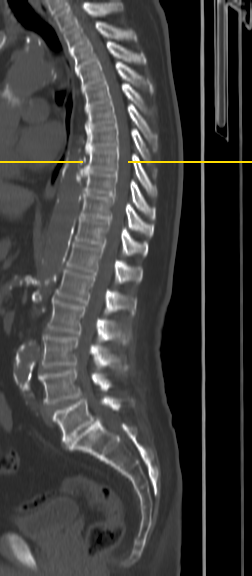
The yellow line on this side view shows where the following axial slice lies.
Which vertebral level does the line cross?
The slice is at T8.
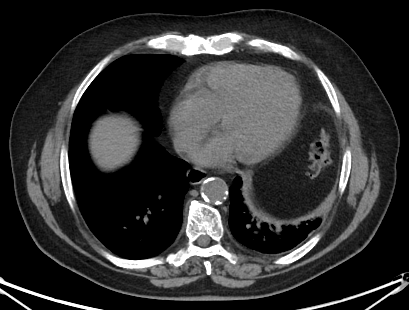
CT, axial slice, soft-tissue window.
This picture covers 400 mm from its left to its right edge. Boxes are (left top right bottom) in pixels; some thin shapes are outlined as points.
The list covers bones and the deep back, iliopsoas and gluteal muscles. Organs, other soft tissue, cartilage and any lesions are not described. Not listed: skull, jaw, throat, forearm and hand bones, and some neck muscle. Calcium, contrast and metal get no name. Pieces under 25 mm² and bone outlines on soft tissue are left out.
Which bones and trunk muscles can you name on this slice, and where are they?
[{"structure": "part of T7", "location": "(204 261 209 273)"}, {"structure": "T8 vertebra", "location": "(172 201 236 265)"}, {"structure": "left 5th rib", "location": "(281 47 299 59)"}, {"structure": "left 6th rib", "location": "(319 71 339 114)"}, {"structure": "left 7th rib", "location": "(339 153 350 194)"}, {"structure": "left 8th rib", "location": "outline 316,238 313,245 297,259 288,263 274,262"}, {"structure": "right 6th rib", "location": "outline 105,59 107,59 90,81 71,112 71,105 79,87 91,71"}, {"structure": "right 7th rib", "location": "(61 152 74 211)"}, {"structure": "right 8th rib", "location": "(110 257 164 268) and (166 255 172 261)"}, {"structure": "sternum", "location": "(187 37 221 54)"}, {"structure": "left deep back muscles", "location": "(213 258 255 277)"}, {"structure": "right deep back muscles", "location": "(157 258 201 277)"}]